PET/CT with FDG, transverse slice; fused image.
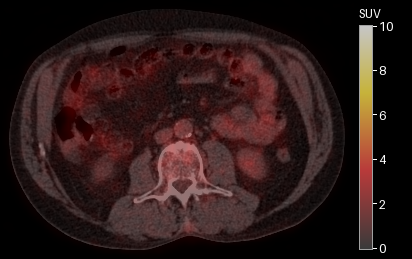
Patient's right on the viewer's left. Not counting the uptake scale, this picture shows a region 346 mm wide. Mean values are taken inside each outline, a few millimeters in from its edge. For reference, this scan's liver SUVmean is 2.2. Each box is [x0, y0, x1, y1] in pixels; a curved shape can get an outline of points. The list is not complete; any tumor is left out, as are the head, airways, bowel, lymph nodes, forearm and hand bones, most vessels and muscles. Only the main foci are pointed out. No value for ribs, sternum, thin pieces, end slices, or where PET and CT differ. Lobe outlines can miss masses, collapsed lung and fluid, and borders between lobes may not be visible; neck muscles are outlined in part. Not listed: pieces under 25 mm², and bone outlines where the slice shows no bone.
Abdomen.
[{"structure": "left kidney", "location": "[237, 148, 264, 177]"}, {"structure": "right kidney", "location": "[94, 161, 111, 177]"}, {"structure": "aorta", "location": "[174, 119, 191, 137]", "uptake": "mean SUV 1.6, below the liver"}, {"structure": "IVC", "location": "[154, 128, 171, 143]"}, {"structure": "left paraspinal muscles", "location": "[192, 196, 250, 232]", "uptake": "mean SUV 0.7"}, {"structure": "right paraspinal muscles", "location": "[114, 202, 182, 237]", "uptake": "mean SUV 0.7"}, {"structure": "left psoas muscle", "location": "[205, 141, 235, 184]", "uptake": "mean SUV 0.8"}, {"structure": "right psoas muscle", "location": "[131, 153, 153, 190]", "uptake": "mean SUV 0.8"}, {"structure": "vertebra", "location": "outline 176,142 193,145 201,158 205,180 231,194 215,190 201,194 191,192 185,206 173,194 162,201 155,197 134,201 159,183 160,155", "uptake": "mean SUV 1.7"}]